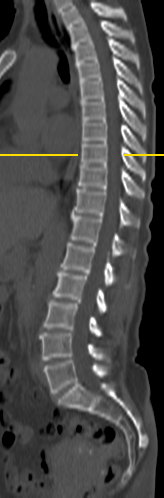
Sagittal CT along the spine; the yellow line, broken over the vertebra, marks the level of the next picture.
The slice is at T9.
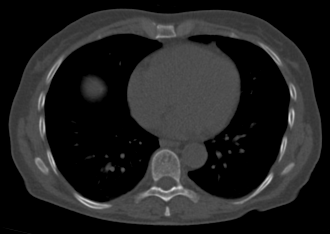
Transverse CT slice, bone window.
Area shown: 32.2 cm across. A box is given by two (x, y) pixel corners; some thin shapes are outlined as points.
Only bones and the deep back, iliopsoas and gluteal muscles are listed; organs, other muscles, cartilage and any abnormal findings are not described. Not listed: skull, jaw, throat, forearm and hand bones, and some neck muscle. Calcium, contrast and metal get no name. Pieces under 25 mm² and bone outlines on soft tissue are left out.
On this slice:
Part of T8: (165, 206)-(169, 216)
T9: outline (164, 149) (178, 158) (178, 182) (198, 195) (196, 202) (183, 194) (167, 200) (150, 194) (136, 202) (134, 197) (137, 194) (153, 186) (167, 191) (177, 185) (170, 176) (159, 177) (154, 182) (153, 157)
Left rib 5: (261, 44)-(281, 65)
Left rib 6: (290, 84)-(295, 100)
Left rib 7: (288, 109)-(293, 128)
Left rib 8: (279, 137)-(286, 162)
Left rib 9: (233, 174)-(272, 203)
Right rib 5: (45, 58)-(61, 83)
Right rib 6: (37, 94)-(44, 110)
Right rib 7: (39, 117)-(44, 139)
Right rib 8: (47, 151)-(56, 174)
Right rib 9: (76, 194)-(112, 208)
Sternum: (154, 25)-(176, 37)
Left scapula: (283, 163)-(293, 173)
Right scapula: (35, 158)-(47, 173)
Left paraspinal muscles: (171, 198)-(212, 216)
Right paraspinal muscles: (127, 198)-(163, 214)